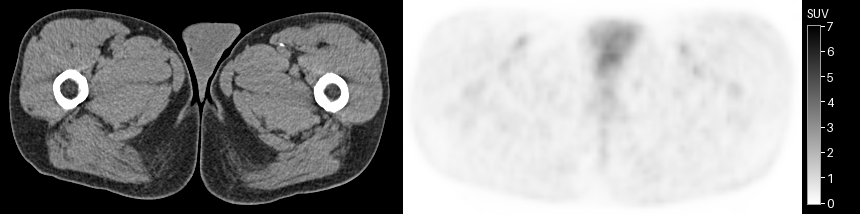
FDG PET/CT, axial slice; CT on the left, PET in inverted gray scale on the right.
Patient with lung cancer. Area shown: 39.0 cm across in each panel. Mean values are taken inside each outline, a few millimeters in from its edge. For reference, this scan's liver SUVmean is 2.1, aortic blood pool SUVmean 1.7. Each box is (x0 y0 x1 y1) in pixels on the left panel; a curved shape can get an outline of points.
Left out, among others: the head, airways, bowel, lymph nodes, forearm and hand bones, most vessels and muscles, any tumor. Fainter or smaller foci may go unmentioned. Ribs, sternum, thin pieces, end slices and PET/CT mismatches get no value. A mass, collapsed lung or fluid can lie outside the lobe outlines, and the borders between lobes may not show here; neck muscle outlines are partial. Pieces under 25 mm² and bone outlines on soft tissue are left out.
Upper thighs.
The left gluteus maximus is at (274 125 342 177), SUVmean 0.5. Right gluteus maximus, (54 121 137 177), SUVmean 0.5. Left femur, (314 72 348 111), SUVmean 0.7. Right femur, (53 69 87 109), SUVmean 0.8.